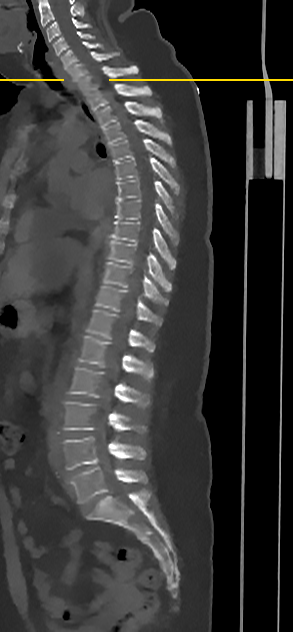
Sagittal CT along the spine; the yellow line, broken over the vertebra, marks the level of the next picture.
The line crosses the C7 vertebral body.
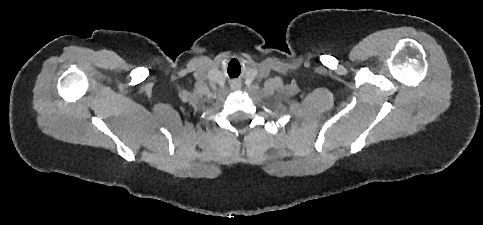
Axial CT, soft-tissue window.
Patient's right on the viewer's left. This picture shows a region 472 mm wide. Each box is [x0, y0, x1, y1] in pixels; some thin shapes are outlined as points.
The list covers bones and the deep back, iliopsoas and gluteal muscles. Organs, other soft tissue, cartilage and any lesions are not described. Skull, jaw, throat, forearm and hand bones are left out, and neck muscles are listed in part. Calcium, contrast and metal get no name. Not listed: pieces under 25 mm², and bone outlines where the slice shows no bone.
Labeled structures:
- Part of C6: [229, 92, 246, 99]
- C7 vertebra: [221, 97, 255, 116] and [203, 111, 232, 130]
- Part of T1: [252, 117, 277, 133]
- Left 1st rib: [276, 115, 290, 125]
- Left clavicle: [319, 54, 337, 68]
- Right clavicle: [130, 66, 149, 84]
- Left humerus: [389, 39, 427, 85]
- Right humerus: [57, 62, 90, 104]
- Left scapula: [355, 66, 395, 91] and outline 384,102 391,103 391,110 372,126 361,148 350,153 350,146 375,119 and outline 355,102 358,103 357,107 332,126 329,132 331,137 323,150 319,150 318,137 321,129
- Right scapula: outline 92,117 102,119 120,141 133,152 136,159 134,161 126,159 118,150 114,140 92,122 and [163, 132, 172, 153]
- Left deep back muscles: [246, 129, 274, 160]
- Right deep back muscles: [206, 129, 236, 159]